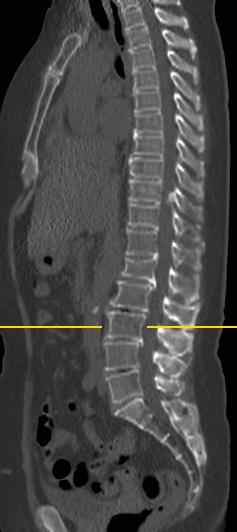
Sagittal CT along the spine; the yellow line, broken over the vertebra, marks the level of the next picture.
Level: L3.
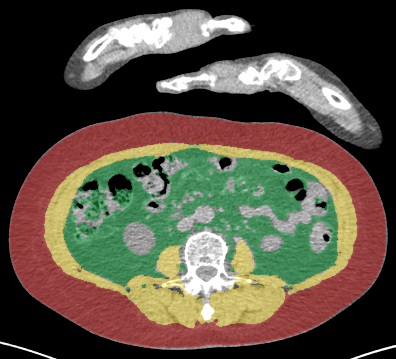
Axial CT, soft-tissue window, with three tissues tinted.
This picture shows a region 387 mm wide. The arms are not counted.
Cross-sectional areas at the third lumbar vertebra:
Yellow: skeletal muscle, 130 cm²
Green: visceral fat, 182 cm²
Red: subcutaneous fat, 264 cm²